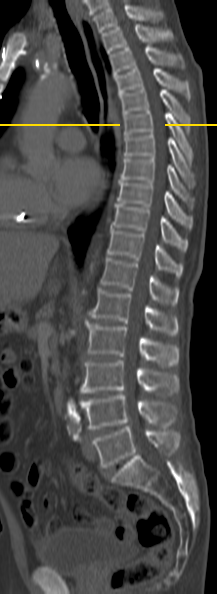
Sagittal CT along the spine; the yellow line, broken over the vertebra, marks the level of the next picture.
The line crosses the T6 vertebral body.
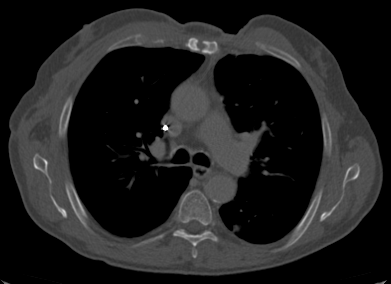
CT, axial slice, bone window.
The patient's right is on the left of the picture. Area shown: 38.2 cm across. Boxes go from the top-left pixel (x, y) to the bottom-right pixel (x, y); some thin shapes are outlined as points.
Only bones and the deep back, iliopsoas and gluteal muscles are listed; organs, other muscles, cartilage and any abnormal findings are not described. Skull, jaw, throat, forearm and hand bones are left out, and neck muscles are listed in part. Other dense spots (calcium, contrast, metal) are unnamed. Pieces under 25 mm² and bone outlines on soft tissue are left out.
| Structure | Location |
|---|---|
| part of T5 | (192, 248) to (197, 257) |
| T6 vertebra | (178, 191) to (211, 225) and (173, 231) to (218, 245) |
| left 4th rib | (261, 46) to (300, 70) |
| left 5th rib | (323, 115) to (331, 156) |
| left 6th rib | outline (319, 192) (317, 208) (303, 233) (288, 247) (272, 251) (282, 248) (289, 242) |
| right 4th rib | (107, 39) to (128, 51) |
| right 5th rib | (59, 98) to (71, 137) |
| right 6th rib | outline (65, 185) (71, 185) (74, 189) (86, 214) (86, 225) (89, 230) (85, 228) (73, 210) |
| right 7th rib | (146, 234) to (163, 243) |
| sternum | (186, 38) to (218, 54) |
| left scapula | outline (355, 164) (359, 168) (357, 177) (345, 184) (343, 196) (338, 204) (328, 216) (320, 220) (322, 213) (329, 210) (340, 199) (345, 173) (350, 166) |
| right scapula | outline (37, 154) (47, 161) (47, 172) (52, 185) (50, 191) (57, 204) (65, 210) (65, 217) (51, 199) (48, 178) (34, 167) (33, 158) |
| left deep back muscles | (199, 243) to (235, 262) |
| right deep back muscles | (149, 240) to (189, 261) |